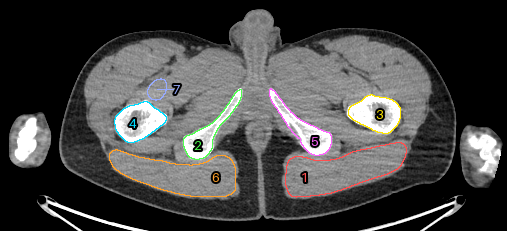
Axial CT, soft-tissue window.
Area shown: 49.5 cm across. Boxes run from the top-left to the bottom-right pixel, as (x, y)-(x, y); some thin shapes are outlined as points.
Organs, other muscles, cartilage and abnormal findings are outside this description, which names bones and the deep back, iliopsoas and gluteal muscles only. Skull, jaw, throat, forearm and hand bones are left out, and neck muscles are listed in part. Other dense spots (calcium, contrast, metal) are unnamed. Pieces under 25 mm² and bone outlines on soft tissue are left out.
The slice passes through the pelvis.
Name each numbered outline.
1: left gluteus maximus
2: right inferior pubic (ischiopubic) ramus and ischium
3: left femur
4: right femur
5: left inferior pubic (ischiopubic) ramus and ischium
6: right gluteus maximus
7: right iliopsoas
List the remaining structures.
Left iliopsoas: (345, 74)-(366, 95)